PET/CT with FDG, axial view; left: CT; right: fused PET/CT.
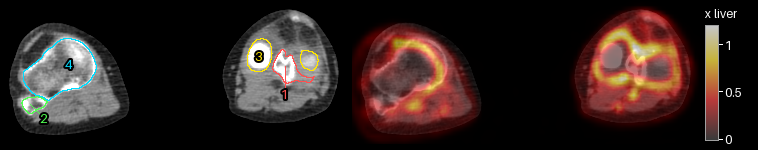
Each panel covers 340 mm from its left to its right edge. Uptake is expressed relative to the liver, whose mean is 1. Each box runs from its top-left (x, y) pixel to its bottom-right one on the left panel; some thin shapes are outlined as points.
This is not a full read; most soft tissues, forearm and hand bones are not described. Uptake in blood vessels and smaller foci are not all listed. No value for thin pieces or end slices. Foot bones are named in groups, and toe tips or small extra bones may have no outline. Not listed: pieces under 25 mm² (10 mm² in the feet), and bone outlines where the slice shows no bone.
Level of the knees.
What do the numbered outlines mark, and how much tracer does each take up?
1: left tibia, mean uptake 0.3 times the liver's
2: right fibula
3: left femur, mean uptake 0.1 times the liver's
4: right tibia, mean uptake 0.2 times the liver's
Focal uptake in the left knee region, next to the left femur, at (252, 30) to (307, 59): peak over 1.2 x liver, where the scale ends. A focus of increased uptake lies in the left knee region, next to the left tibia, at (259, 74) to (276, 83); peak uptake 1.1 times the liver's mean. There is a focus of increased uptake in the right knee region, next to the right tibia (peak uptake 0.9 times the liver's mean), at (43, 40) to (60, 46). Blood vessels and other physiologic uptake can look like this, as can disease.